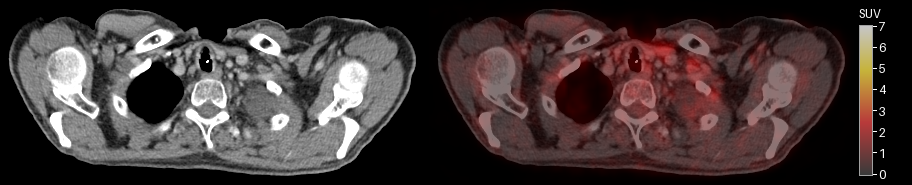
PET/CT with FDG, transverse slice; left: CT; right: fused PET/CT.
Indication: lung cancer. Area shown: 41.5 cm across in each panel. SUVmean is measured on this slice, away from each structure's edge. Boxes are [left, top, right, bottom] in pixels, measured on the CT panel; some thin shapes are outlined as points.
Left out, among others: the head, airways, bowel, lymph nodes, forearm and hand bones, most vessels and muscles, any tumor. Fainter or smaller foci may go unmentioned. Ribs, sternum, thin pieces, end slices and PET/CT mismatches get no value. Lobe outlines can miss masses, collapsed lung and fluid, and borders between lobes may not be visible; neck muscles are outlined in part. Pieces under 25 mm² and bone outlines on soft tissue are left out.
The slice passes through the thoracic inlet.
Upper lobe of the right lung [128, 65, 182, 121]: mean SUV 0.5. Left lobe of the thyroid: [212, 46, 225, 60]. Left paraspinal muscles [212, 126, 242, 150]: mean SUV 0.7. The right paraspinal muscles are at [169, 123, 202, 148], mean SUV 0.7. Left clavicle [249, 34, 280, 55]: mean SUV 0.4. Right clavicle [135, 30, 173, 53]: mean SUV 0.5. Left humerus, [336, 61, 367, 91], mean SUV 0.5. Right humerus, [48, 47, 86, 90], mean SUV 0.5. Left scapula [317, 85, 362, 158]: mean SUV 0.6. The right scapula is at outline 79,85 82,94 95,104 97,113 90,117 73,108 63,113 62,130 70,142 65,146 50,122 52,114 66,109 53,88 67,91, mean SUV 0.4. The vertebrae (parts of two levels) are at [191, 80, 225, 107] and outline 188,111 196,112 208,120 220,112 228,115 227,119 215,124 208,132 210,147 202,128 186,116 and [231, 126, 237, 134], mean SUV 1.3. The right ribs are at [129, 60, 150, 77] and [114, 97, 127, 114]. Left ribs: [267, 80, 281, 94] and [271, 115, 288, 128].